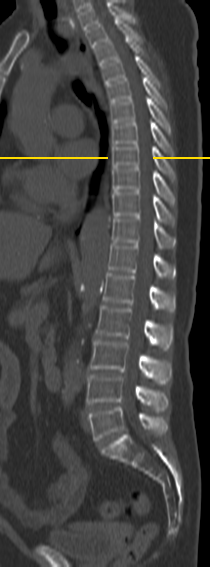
Sagittal CT along the spine; the yellow line, broken over the vertebra, marks the level of the next picture.
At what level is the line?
The line crosses the T8 vertebral body.
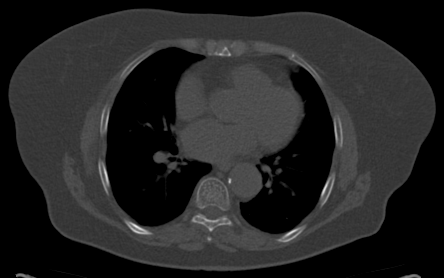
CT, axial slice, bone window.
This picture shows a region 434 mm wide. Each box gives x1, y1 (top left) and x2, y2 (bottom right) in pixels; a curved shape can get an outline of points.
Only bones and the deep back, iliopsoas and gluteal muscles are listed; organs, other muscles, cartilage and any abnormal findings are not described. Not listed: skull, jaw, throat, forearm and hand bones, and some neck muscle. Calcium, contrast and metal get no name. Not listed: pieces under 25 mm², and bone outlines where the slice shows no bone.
The T8 vertebra is at x1=197 y1=177 x2=228 y2=210 and x1=191 y1=214 x2=231 y2=230. The left 5th rib is at x1=289 y1=54 x2=320 y2=82. Left 6th rib: x1=334 y1=117 x2=342 y2=148. The left 7th rib is at x1=320 y1=174 x2=334 y2=207. The left 8th rib is at x1=275 y1=226 x2=303 y2=241. Right 5th rib at x1=120 y1=51 x2=150 y2=79. Right 6th rib at x1=100 y1=106 x2=108 y2=136. Right 7th rib: x1=98 y1=160 x2=109 y2=195. Right 8th rib at x1=126 y1=222 x2=153 y2=235. The sternum is at x1=215 y1=44 x2=232 y2=55. Left deep back muscles: x1=215 y1=228 x2=257 y2=247. Right deep back muscles: x1=167 y1=225 x2=205 y2=242.